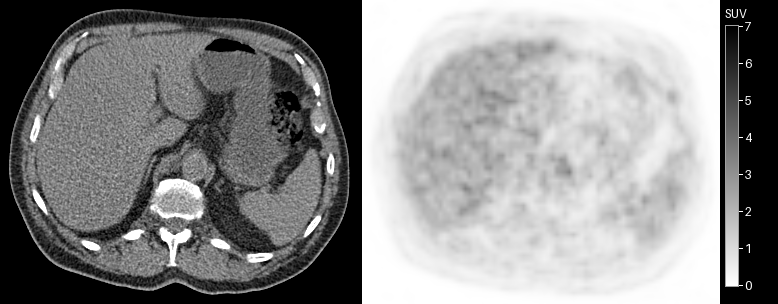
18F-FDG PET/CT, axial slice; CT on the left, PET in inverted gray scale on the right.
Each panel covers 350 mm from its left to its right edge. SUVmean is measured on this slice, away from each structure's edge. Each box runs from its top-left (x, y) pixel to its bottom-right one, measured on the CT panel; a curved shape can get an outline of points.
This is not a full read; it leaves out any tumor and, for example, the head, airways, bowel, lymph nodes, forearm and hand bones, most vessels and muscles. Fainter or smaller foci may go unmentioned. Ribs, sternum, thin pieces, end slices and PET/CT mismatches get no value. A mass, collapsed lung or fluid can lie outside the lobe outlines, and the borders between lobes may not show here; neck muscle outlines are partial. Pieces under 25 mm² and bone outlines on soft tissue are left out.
The slice passes through the abdomen.
The left adrenal gland is at (216, 179) to (223, 190). The right adrenal gland is at (142, 156) to (155, 186). The liver is at (36, 33) to (214, 231), SUVmean 2.0. Spleen (241, 148) to (321, 244): SUVmean 1.7. Stomach (195, 36) to (286, 186): SUVmean 1.1. Aorta, (182, 155) to (206, 180), SUVmean 2.1. Inferior vena cava: (153, 139) to (170, 150). The left deep back muscles are at (179, 244) to (247, 278), SUVmean 0.8. The right deep back muscles are at (101, 241) to (166, 272), SUVmean 0.8. The vertebrae (parts of two levels) are at (156, 179) to (200, 197) and (185, 228) to (190, 237) and (161, 232) to (186, 264). Right ribs: (31, 115) to (40, 140) and (33, 190) to (46, 212) and (122, 229) to (143, 238) and (82, 241) to (98, 249). Left ribs at (316, 124) to (324, 132) and (327, 153) to (334, 172) and (305, 216) to (320, 235) and (213, 239) to (229, 247) and (248, 253) to (272, 261).